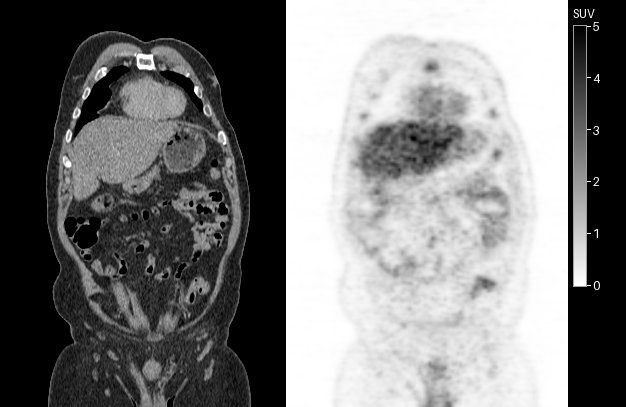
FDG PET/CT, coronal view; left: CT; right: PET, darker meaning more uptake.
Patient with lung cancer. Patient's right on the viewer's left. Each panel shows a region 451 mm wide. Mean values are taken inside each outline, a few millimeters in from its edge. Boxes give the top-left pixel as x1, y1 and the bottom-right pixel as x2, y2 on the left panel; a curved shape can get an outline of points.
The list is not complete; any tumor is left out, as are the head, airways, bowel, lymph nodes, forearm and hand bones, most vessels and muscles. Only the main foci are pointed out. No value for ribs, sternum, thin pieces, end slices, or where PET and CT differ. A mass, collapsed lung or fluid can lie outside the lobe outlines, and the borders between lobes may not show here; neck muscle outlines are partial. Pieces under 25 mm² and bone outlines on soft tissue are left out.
The plane lies in the front part of the trunk.
Outlined structures:
- Liver: x1=70 y1=118 x2=177 y2=200; SUVmean about 3.0
- Right middle lobe: outline 119,73 116,78 106,84 106,89 108,90 106,102 101,108 94,111 95,117 83,123 76,132 77,124 81,119 83,105 91,95 93,88 101,81 111,79; SUVmean about 0.3
- Left upper lobe: outline 163,73 174,73 184,79 188,79 192,86 193,95 200,101 200,108 195,104 183,85 167,78
- Right upper lobe: x1=102 y1=68 x2=124 y2=80
- Stomach: x1=162 y1=128 x2=205 y2=173 and x1=123 y1=165 x2=158 y2=192; SUVmean about 1.4; within 1 cm of its outline or inside it: peak SUV 4.5 in this picture
- Myocardium: x1=159 y1=88 x2=186 y2=117; SUVmean about 1.7
- Left ventricle: x1=168 y1=96 x2=181 y2=113; SUVmean about 1.9
- Right ventricle: x1=122 y1=77 x2=167 y2=121; SUVmean about 1.9
- Sternum: x1=136 y1=53 x2=153 y2=68
- Right ribs: x1=95 y1=68 x2=105 y2=80 and x1=82 y1=88 x2=90 y2=98 and x1=73 y1=109 x2=80 y2=117 and x1=65 y1=129 x2=71 y2=142 and x1=63 y1=158 x2=70 y2=166
- Left ribs: x1=194 y1=86 x2=200 y2=97 and x1=203 y1=107 x2=210 y2=115 and x1=220 y1=131 x2=225 y2=142